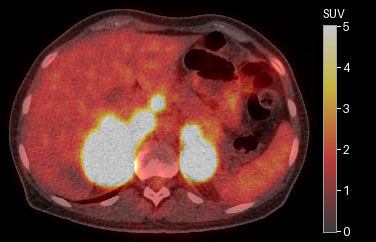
18F-FDG PET/CT, axial slice; fused image.
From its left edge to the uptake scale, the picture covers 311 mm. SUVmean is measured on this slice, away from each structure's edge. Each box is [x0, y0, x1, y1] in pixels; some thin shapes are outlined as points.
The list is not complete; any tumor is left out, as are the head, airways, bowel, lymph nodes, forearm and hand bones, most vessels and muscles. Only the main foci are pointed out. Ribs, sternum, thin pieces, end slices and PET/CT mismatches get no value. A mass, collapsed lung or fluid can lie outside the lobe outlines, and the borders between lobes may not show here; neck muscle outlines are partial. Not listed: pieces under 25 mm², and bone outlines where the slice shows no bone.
The slice passes through the abdomen.
Left adrenal gland at [186, 134, 191, 144]. Liver at [25, 27, 198, 200]. Right lower lobe at [99, 191, 116, 200]. Pancreas outline 177,85 185,85 213,111 222,132 228,137 231,150 228,158 220,160 211,142 200,135 183,113 175,101: SUVmean 1.8. The spleen is at [214, 122, 290, 203], SUVmean 1.9. The stomach is at [182, 47, 241, 124], SUVmean 1.1. The aorta is at [155, 116, 179, 141], SUVmean 1.9. Left deep back muscles [160, 196, 214, 221]: SUVmean 0.8. The right deep back muscles are at [102, 196, 150, 218], SUVmean 0.8. Vertebra at [135, 154, 176, 178] and [145, 188, 168, 204]. Right ribs: [43, 53, 56, 66] and [23, 96, 30, 112] and [20, 144, 27, 167] and [52, 196, 68, 206] and [102, 197, 117, 205]. The left ribs are at [271, 59, 284, 72] and [288, 99, 295, 115] and [289, 137, 298, 164] and [187, 193, 202, 203] and [228, 202, 253, 212].
Further areas of uptake in the abdomen or pelvis: [83, 96, 164, 185] and [180, 125, 216, 180]; brightest of these: peak above SUV 5, the top of the scale.